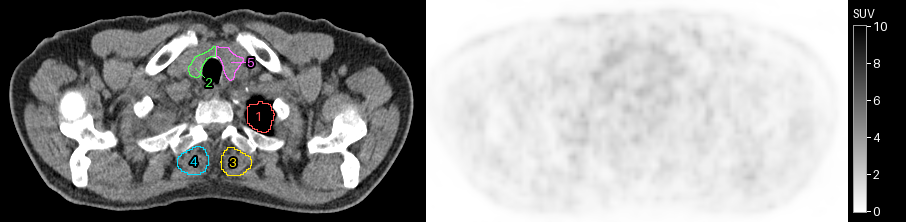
18F-FDG PET/CT, transverse slice; left: CT; right: PET, darker meaning more uptake.
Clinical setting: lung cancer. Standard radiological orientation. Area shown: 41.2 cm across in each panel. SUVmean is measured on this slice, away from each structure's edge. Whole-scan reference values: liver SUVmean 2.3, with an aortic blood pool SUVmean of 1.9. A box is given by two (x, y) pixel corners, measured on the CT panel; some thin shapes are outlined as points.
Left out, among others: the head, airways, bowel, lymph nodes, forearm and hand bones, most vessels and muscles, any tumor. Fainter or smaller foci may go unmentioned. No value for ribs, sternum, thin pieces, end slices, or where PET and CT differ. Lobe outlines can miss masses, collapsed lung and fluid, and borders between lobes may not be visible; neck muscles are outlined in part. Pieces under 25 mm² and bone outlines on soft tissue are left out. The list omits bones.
The slice passes through the thoracic inlet.
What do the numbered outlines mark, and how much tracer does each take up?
1: left upper lobe
2: right thyroid lobe, SUVmean 1.5, below the liver
3: left deep back muscles, SUVmean 1.0
4: right deep back muscles, SUVmean 1.1
5: left thyroid lobe, SUVmean 1.7, below the liver